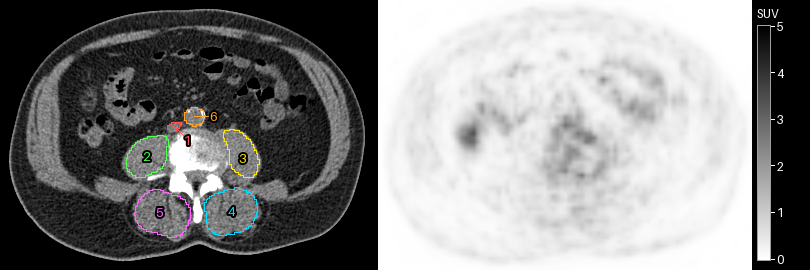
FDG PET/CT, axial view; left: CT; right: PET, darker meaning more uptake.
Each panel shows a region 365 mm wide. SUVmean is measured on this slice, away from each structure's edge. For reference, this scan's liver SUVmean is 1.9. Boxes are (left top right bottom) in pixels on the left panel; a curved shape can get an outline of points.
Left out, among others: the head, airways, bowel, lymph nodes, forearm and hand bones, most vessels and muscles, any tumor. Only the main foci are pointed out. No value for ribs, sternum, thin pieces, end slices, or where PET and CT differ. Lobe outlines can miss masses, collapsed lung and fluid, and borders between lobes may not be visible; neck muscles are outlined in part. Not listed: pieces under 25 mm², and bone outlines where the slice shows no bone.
Abdominal level.
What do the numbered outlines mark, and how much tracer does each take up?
1: inferior vena cava
2: right psoas, SUVmean about 0.5
3: left psoas, SUVmean about 0.8
4: left deep back muscles, SUVmean about 0.6
5: right deep back muscles, SUVmean about 0.6
6: aorta, SUVmean about 1.5, below the liver
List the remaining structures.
Vertebrae (parts of two levels): (169 135 206 191) and (147 173 165 180) and (207 175 222 188) and (177 181 191 195) and (201 181 216 194) and (194 198 202 221)